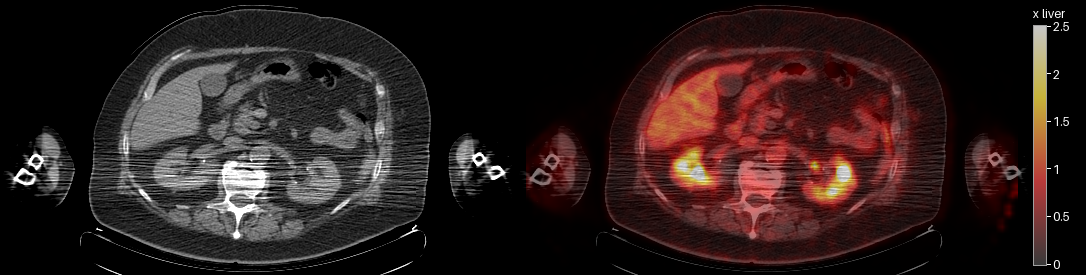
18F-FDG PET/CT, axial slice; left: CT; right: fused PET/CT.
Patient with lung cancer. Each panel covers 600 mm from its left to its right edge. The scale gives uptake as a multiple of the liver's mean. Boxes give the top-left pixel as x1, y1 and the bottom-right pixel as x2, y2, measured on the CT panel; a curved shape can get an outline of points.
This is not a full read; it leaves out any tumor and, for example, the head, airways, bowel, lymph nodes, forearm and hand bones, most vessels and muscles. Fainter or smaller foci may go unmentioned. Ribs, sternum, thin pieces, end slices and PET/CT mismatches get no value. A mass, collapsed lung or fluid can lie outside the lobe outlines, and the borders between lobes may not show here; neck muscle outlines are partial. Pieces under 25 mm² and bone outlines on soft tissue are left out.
Abdomen.
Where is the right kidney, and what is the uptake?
At x1=154 y1=147 x2=205 y2=188; mean uptake 1.8 times the liver's.
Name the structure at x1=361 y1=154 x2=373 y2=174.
Spleen.
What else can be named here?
Left deep back muscles: x1=243 y1=214 x2=296 y2=240; mean uptake 0.3 times the liver's
Stomach: outline 273,60 291,61 299,71 299,79 264,80 253,84 240,97 229,97 229,90 233,85 249,83 257,67; mean uptake 0.6 times the liver's
Aorta: x1=250 y1=145 x2=269 y2=161; mean uptake 0.8 times the liver's
Liver: x1=130 y1=61 x2=236 y2=148; here 1.1 times the whole liver's mean
Left ribs: x1=373 y1=161 x2=380 y2=178 and x1=332 y1=199 x2=348 y2=213
Right ribs: x1=123 y1=136 x2=127 y2=154 and x1=139 y1=190 x2=150 y2=201
Pancreas: x1=233 y1=102 x2=259 y2=134; mean uptake 0.7 times the liver's
Left kidney: x1=287 y1=157 x2=341 y2=203; mean uptake 1.9 times the liver's
Inferior vena cava: x1=224 y1=136 x2=242 y2=147
Vertebra: outline 236,161 257,168 236,166 235,169 259,169 262,174 261,185 253,198 248,198 243,193 234,193 228,198 236,208 254,204 261,210 257,213 246,211 241,215 237,224 237,237 233,235 237,223 235,213 231,210 220,212 209,206 225,200 227,194 223,175; mean uptake 0.9 times the liver's
Right deep back muscles: x1=172 y1=212 x2=232 y2=234; mean uptake 0.4 times the liver's
Gallbladder: x1=200 y1=74 x2=226 y2=96; mean uptake 0.3 times the liver's
On PET there is increased uptake at x1=311 y1=187 x2=322 y2=195 and x1=321 y1=165 x2=334 y2=181, in or next to the left kidney (brightest of these: peak over 2.5 x liver, where the scale ends). On PET there is increased uptake at x1=161 y1=160 x2=189 y2=181, in or next to the right kidney (peak over 2.5 x liver, where the scale ends).